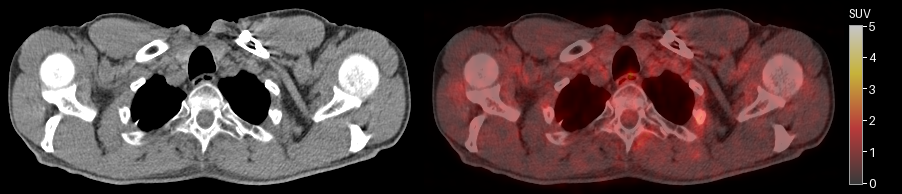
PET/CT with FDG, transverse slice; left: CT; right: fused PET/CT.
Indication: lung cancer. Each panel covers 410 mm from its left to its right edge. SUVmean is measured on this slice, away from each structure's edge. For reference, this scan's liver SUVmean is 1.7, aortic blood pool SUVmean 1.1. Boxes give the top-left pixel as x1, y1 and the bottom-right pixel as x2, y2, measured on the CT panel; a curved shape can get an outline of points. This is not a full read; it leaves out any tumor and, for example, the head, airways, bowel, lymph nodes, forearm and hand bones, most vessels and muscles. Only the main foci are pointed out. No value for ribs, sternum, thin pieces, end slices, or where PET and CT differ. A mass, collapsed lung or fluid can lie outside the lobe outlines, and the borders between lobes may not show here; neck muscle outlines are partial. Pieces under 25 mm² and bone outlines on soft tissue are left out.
Level of the thoracic inlet.
| Structure | Location | Uptake |
|---|---|---|
| left upper lobe | x1=219 y1=71 x2=269 y2=123 | SUVmean about 0.5, well below the liver |
| right upper lobe | x1=132 y1=76 x2=185 y2=130 | SUVmean about 0.6, well below the liver |
| left thyroid lobe | x1=203 y1=42 x2=225 y2=61 | - |
| right thyroid lobe | x1=177 y1=46 x2=194 y2=62 | - |
| left deep back muscles | x1=210 y1=134 x2=243 y2=161 | SUVmean about 1.0 |
| right deep back muscles | x1=162 y1=134 x2=198 y2=160 | SUVmean about 0.7 |
| left clavicle | x1=236 y1=30 x2=268 y2=58 | SUVmean about 0.8 |
| right clavicle | x1=135 y1=40 x2=168 y2=62 | SUVmean about 0.6 |
| left humerus | x1=337 y1=54 x2=379 y2=99 | SUVmean about 0.8 |
| right humerus | x1=39 y1=52 x2=75 y2=85 | SUVmean about 0.8 |
| left scapula | x1=314 y1=85 x2=362 y2=121 and x1=348 y1=124 x2=370 y2=151 | SUVmean about 0.8 |
| right scapula | outline 40,76 69,86 75,84 76,99 95,111 90,120 63,116 53,133 52,151 45,150 41,141 46,123 56,114 57,108 43,96 | SUVmean about 0.9 |
| vertebrae (parts of two levels) | x1=189 y1=84 x2=223 y2=107 and outline 196,107 200,109 195,114 195,121 202,130 212,126 218,110 222,118 238,128 241,137 218,130 202,149 201,141 194,133 185,130 172,133 172,128 185,122 192,115 192,108 | SUVmean about 1.2 |
| right ribs | x1=131 y1=79 x2=145 y2=90 and x1=175 y1=102 x2=188 y2=117 and x1=120 y1=108 x2=129 y2=122 and x1=123 y1=132 x2=143 y2=143 | - |
| left ribs | x1=266 y1=81 x2=277 y2=93 and outline 225,104 243,124 248,122 250,125 257,125 270,137 262,140 248,131 244,132 224,113 and x1=269 y1=110 x2=280 y2=123 | - |